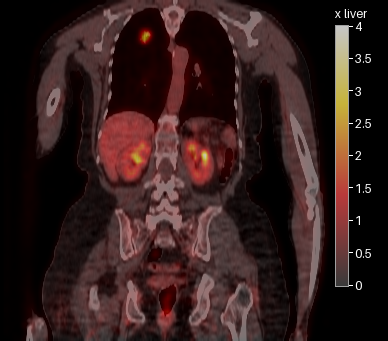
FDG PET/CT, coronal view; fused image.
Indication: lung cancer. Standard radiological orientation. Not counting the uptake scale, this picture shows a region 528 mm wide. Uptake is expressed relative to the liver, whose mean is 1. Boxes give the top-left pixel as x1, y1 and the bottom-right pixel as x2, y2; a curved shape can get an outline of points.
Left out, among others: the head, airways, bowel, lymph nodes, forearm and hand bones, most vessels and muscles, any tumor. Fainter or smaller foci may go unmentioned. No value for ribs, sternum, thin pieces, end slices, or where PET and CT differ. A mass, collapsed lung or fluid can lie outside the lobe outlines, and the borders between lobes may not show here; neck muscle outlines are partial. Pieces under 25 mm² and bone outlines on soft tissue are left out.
The plane lies in the middle of the trunk.
On this slice:
Left kidney: x1=181 y1=138 x2=213 y2=184; mean uptake 1.5 times the liver's
Right kidney: x1=117 y1=141 x2=150 y2=180; mean uptake 1.4 times the liver's
Liver: x1=100 y1=113 x2=153 y2=180; mean uptake on this slice 1.0 times the whole liver's mean
Left lower lobe: x1=180 y1=56 x2=236 y2=127; mean uptake 0.2 times the liver's
Right lower lobe: x1=107 y1=50 x2=171 y2=124; mean uptake 0.3 times the liver's
Left upper lobe: x1=175 y1=13 x2=234 y2=77; mean uptake 0.2 times the liver's
Right upper lobe: x1=113 y1=9 x2=168 y2=74; mean uptake 0.2 times the liver's
Spleen: x1=221 y1=128 x2=236 y2=146; mean uptake 0.6 times the liver's
Stomach: x1=187 y1=119 x2=206 y2=127
Aorta: x1=167 y1=47 x2=187 y2=112; mean uptake 0.7 times the liver's
Pulmonary artery: x1=196 y1=66 x2=199 y2=74
Left deep back muscles: x1=178 y1=0 x2=191 y2=8 and x1=179 y1=200 x2=193 y2=209
Right deep back muscles: x1=133 y1=197 x2=152 y2=215 and x1=157 y1=0 x2=171 y2=8
Right gluteus maximus: x1=74 y1=241 x2=103 y2=321 and x1=99 y1=328 x2=106 y2=340; mean uptake 0.3 times the liver's
Left gluteus medius: x1=210 y1=213 x2=252 y2=281; mean uptake 0.2 times the liver's
Right gluteus medius: x1=106 y1=213 x2=119 y2=259; mean uptake 0.3 times the liver's
Left psoas: x1=178 y1=160 x2=189 y2=184
Right psoas: x1=146 y1=156 x2=153 y2=177
Left ilium: x1=194 y1=206 x2=221 y2=259; mean uptake 0.4 times the liver's
Left hip bone: x1=189 y1=272 x2=214 y2=324; mean uptake 0.3 times the liver's
Right ilium: x1=115 y1=210 x2=133 y2=259; mean uptake 0.5 times the liver's
Right hip bone: x1=125 y1=282 x2=143 y2=324; mean uptake 0.4 times the liver's
Sacrum: x1=132 y1=216 x2=155 y2=252 and x1=173 y1=219 x2=196 y2=252 and x1=155 y1=235 x2=174 y2=246; mean uptake 0.4 times the liver's
Left femur: x1=221 y1=285 x2=252 y2=340; mean uptake 0.2 times the liver's
Right femur: x1=89 y1=288 x2=99 y2=312
Left humerus: outline 290,116 294,116 299,125 308,147 311,165 317,175 315,199 307,199 305,196 307,181 300,156 298,155; mean uptake 0.2 times the liver's
Right humerus: x1=47 y1=88 x2=58 y2=115; mean uptake 0.3 times the liver's
Left scapula: outline 251,13 259,13 260,16 259,21 251,31 251,37 256,38 256,46 249,46 242,27 238,27 237,24 231,24 225,18 221,18 221,16 226,16 227,19 232,19 233,22 240,22 241,25 246,25
Right scapula: outline 107,9 111,16 118,16 119,13 124,13 128,18 113,19 109,27 106,27 102,34 101,49 99,52 95,52 95,44 100,43 104,25 109,24 109,19 104,15
Vertebrae (parts of 11 levels): x1=173 y1=0 x2=176 y2=5 and x1=164 y1=6 x2=183 y2=12 and x1=165 y1=13 x2=182 y2=30 and x1=169 y1=31 x2=176 y2=37 and x1=164 y1=116 x2=174 y2=118 and x1=156 y1=119 x2=176 y2=137 and x1=155 y1=138 x2=177 y2=155 and x1=156 y1=156 x2=162 y2=168 and x1=169 y1=156 x2=175 y2=168 and x1=144 y1=175 x2=182 y2=199 and x1=151 y1=191 x2=155 y2=199 and x1=175 y1=191 x2=177 y2=199 and x1=156 y1=197 x2=175 y2=215 and x1=176 y1=206 x2=178 y2=212 and x1=150 y1=213 x2=177 y2=221; mean uptake 0.6 times the liver's
Right ribs: x1=161 y1=13 x2=164 y2=21 and x1=124 y1=16 x2=129 y2=24 and x1=115 y1=34 x2=118 y2=40 and x1=111 y1=47 x2=113 y2=52 and x1=109 y1=59 x2=112 y2=65 and x1=109 y1=75 x2=111 y2=83 and x1=108 y1=91 x2=110 y2=99 and x1=103 y1=109 x2=106 y2=118 and x1=98 y1=131 x2=100 y2=137 and x1=97 y1=156 x2=98 y2=162
Left ribs: x1=180 y1=16 x2=185 y2=21 and x1=220 y1=22 x2=226 y2=30 and x1=229 y1=38 x2=233 y2=43 and x1=233 y1=50 x2=236 y2=58 and x1=235 y1=66 x2=238 y2=74 and x1=235 y1=84 x2=237 y2=93 and x1=234 y1=100 x2=236 y2=108 and x1=236 y1=119 x2=238 y2=127 and x1=239 y1=141 x2=241 y2=146 and x1=239 y1=163 x2=241 y2=171
On PET there is increased uptake at x1=189 y1=144 x2=193 y2=149 and x1=201 y1=150 x2=207 y2=165, in or next to the left kidney (brightest of these: peak uptake 3.7 times the liver's mean). On PET there is increased uptake at x1=132 y1=153 x2=141 y2=162, in or next to the right kidney (peak uptake 3.1 times the liver's mean).
Focal uptake in the right lung field, in or next to the right upper lobe, at x1=141 y1=31 x2=150 y2=43: peak uptake 2.8 times the liver's mean.